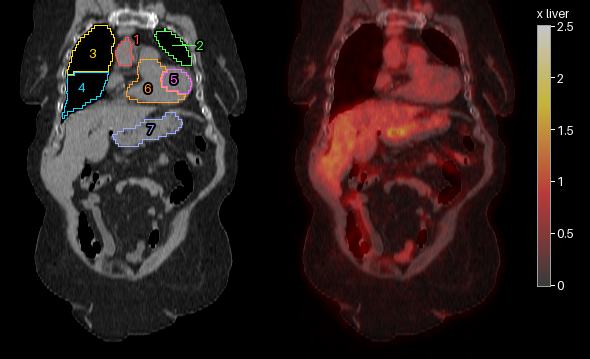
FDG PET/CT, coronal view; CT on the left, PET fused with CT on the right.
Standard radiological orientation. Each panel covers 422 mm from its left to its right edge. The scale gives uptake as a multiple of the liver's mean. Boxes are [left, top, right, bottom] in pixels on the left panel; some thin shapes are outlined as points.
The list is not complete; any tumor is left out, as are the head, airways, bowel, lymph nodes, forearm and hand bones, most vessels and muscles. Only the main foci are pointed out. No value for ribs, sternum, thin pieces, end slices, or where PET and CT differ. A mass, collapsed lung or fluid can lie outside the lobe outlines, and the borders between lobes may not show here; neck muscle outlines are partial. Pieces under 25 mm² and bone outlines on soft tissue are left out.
The plane lies in the front part of the trunk.
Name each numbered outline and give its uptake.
1: aorta, mean uptake 0.8 times the liver's
2: left upper lobe, mean uptake 0.2 times the liver's
3: right upper lobe, mean uptake 0.2 times the liver's
4: right middle lobe, mean uptake 0.2 times the liver's
5: myocardium
6: right ventricle, mean uptake 0.6 times the liver's
7: stomach, mean uptake 0.8 times the liver's
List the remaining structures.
Liver: outline 102,103 120,103 121,106 154,106 154,108 152,111 148,111 143,121 135,124 134,127 123,127 122,130 117,130 116,133 113,133 112,130 108,131 107,152 100,161 84,159 81,171 71,181 73,193 67,199 66,196 57,193 56,189 51,189 45,183 45,165 61,152 64,146 65,125 68,119 71,116 75,116 76,112 81,112 82,109 91,109 92,106 101,106; here 0.9 times the whole liver's mean
Right atrium: [106, 69, 122, 90]; mean uptake 0.7 times the liver's
Pulmonary artery: [140, 50, 155, 58]
Sternum: [115, 9, 150, 27]
Right ribs: [86, 19, 91, 30] and [74, 31, 78, 43] and [67, 50, 70, 58] and [62, 69, 66, 77] and [61, 84, 65, 93] and [58, 100, 62, 111] and [56, 125, 63, 133]
Left ribs: [192, 53, 195, 61] and [197, 75, 200, 83] and [203, 109, 210, 118]